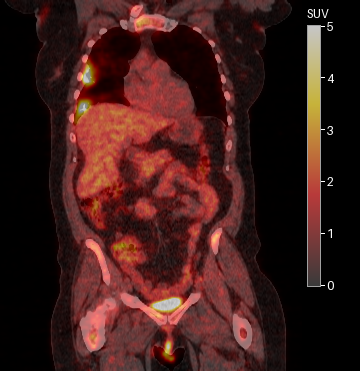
18F-FDG PET/CT, coronal slice; fused image.
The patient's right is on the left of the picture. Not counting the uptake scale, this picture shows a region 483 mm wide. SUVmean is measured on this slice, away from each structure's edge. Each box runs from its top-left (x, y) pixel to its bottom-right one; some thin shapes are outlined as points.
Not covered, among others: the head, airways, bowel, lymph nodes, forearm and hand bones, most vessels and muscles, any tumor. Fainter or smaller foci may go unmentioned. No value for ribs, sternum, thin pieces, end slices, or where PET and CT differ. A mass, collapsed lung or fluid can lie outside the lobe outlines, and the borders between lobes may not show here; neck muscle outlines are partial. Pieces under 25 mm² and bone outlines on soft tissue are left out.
The plane lies in the front part of the trunk.
[{"structure": "urinary bladder", "location": "(148, 292) to (182, 310)", "uptake": "peak above SUV 5, the top of the scale"}, {"structure": "gallbladder", "location": "(112, 150) to (121, 164)"}, {"structure": "liver", "location": "(76, 105) to (174, 198)", "uptake": "SUVmean 2.1"}, {"structure": "left lower lobe", "location": "(197, 105) to (226, 123)"}, {"structure": "right lower lobe", "location": "(79, 88) to (127, 104)"}, {"structure": "right middle lobe", "location": "(92, 60) to (127, 95)", "uptake": "SUVmean 0.6"}, {"structure": "left upper lobe", "location": "(152, 26) to (225, 110)", "uptake": "SUVmean 0.3"}, {"structure": "right upper lobe", "location": "(88, 28) to (139, 65)", "uptake": "SUVmean 0.4"}, {"structure": "pancreas", "location": "(138, 150) to (170, 183)", "uptake": "SUVmean 2.0"}, {"structure": "stomach", "location": "(169, 118) to (203, 143)", "uptake": "SUVmean 1.0"}, {"structure": "myocardium", "location": "(156, 77) to (195, 115)", "uptake": "SUVmean 1.2"}, {"structure": "right atrium", "location": "(123, 67) to (141, 106)", "uptake": "SUVmean 1.2"}, {"structure": "left ventricle", "location": "(165, 82) to (190, 111)", "uptake": "SUVmean 1.2"}, {"structure": "right ventricle", "location": "(138, 69) to (170, 113)", "uptake": "SUVmean 1.4"}, {"structure": "aorta", "location": "(134, 54) to (149, 80)", "uptake": "SUVmean 1.4"}, {"structure": "left external iliac or femoral artery", "location": "(196, 274) to (201, 280)"}, {"structure": "right external iliac or femoral artery", "location": "(125, 277) to (129, 282)"}, {"structure": "left external iliac or femoral vein", "location": "(194, 279) to (200, 289)"}, {"structure": "right external iliac or femoral vein", "location": "(126, 283) to (131, 291)"}, {"structure": "pulmonary artery", "location": "(153, 60) to (168, 70)", "uptake": "SUVmean 1.2"}, {"structure": "left gluteus medius", "location": "(226, 249) to (244, 278)", "uptake": "SUVmean 0.9"}, {"structure": "right gluteus medius", "location": "(73, 259) to (90, 308)", "uptake": "SUVmean 0.9"}, {"structure": "left gluteus minimus", "location": "(219, 240) to (225, 252) and (229, 275) to (234, 284)"}, {"structure": "right gluteus minimus", "location": "(89, 251) to (99, 288)", "uptake": "SUVmean 0.9"}, {"structure": "left iliopsoas", "location": "(203, 245) to (231, 318)", "uptake": "SUVmean 1.0"}, {"structure": "right iliopsoas", "location": "(106, 259) to (124, 291)", "uptake": "SUVmean 1.1"}, {"structure": "left pubic bone", "location": "outline (190, 294) (198, 294) (197, 299) (183, 311) (176, 323) (170, 323) (168, 315) (179, 305) (183, 304)", "uptake": "SUVmean 1.8"}, {"structure": "left ilium", "location": "(212, 229) to (221, 254)", "uptake": "SUVmean 2.5"}, {"structure": "right hip bone", "location": "outline (122, 294) (136, 296) (142, 304) (152, 307) (158, 313) (162, 313) (165, 317) (164, 323) (158, 325) (154, 319) (138, 306) (130, 306) (123, 303)", "uptake": "SUVmean 1.7"}, {"structure": "right ilium", "location": "outline (86, 240) (96, 242) (101, 251) (108, 272) (107, 284) (103, 278) (97, 255) (90, 246) (87, 246)", "uptake": "SUVmean 2.1"}, {"structure": "right clavicle", "location": "(131, 6) to (141, 16)"}, {"structure": "left femur", "location": "(233, 313) to (251, 349)", "uptake": "SUVmean 1.1"}, {"structure": "right femur", "location": "(80, 296) to (115, 351)", "uptake": "SUVmean 1.6"}, {"structure": "sternum", "location": "(134, 13) to (166, 31)"}, {"structure": "right ribs", "location": "(121, 21) to (129, 29) and (99, 30) to (106, 35) and (88, 41) to (94, 46) and (83, 56) to (87, 63) and (78, 73) to (82, 80) and (74, 90) to (78, 98) and (69, 114) to (73, 123) and (70, 133) to (75, 141)"}, {"structure": "left ribs", "location": "(171, 22) to (174, 29) and (193, 28) to (199, 33) and (207, 41) to (213, 46) and (215, 54) to (218, 63) and (221, 75) to (225, 83) and (224, 92) to (228, 100) and (227, 116) to (230, 125) and (226, 141) to (230, 151) and (226, 165) to (227, 170)"}]
Focal uptake in the chest, right of the midline, next to the liver and the right lower lobe, at (78, 99) to (87, 113): peak above SUV 5, the top of the scale. There is a focus of increased uptake in the right lung field (peak above SUV 5, the top of the scale), at (81, 64) to (93, 85). There is a focus of increased uptake in the region below the hip bones, left of the midline (peak above SUV 5, the top of the scale), at (166, 343) to (168, 349).